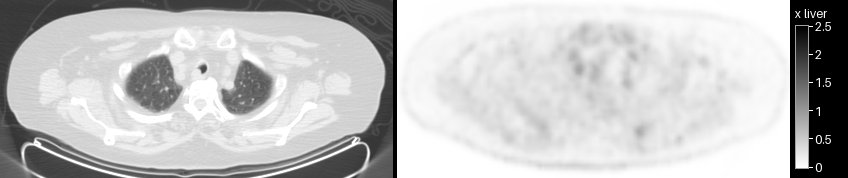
18F-FDG PET/CT, axial view (lung window); left: CT; right: PET, darker meaning more uptake.
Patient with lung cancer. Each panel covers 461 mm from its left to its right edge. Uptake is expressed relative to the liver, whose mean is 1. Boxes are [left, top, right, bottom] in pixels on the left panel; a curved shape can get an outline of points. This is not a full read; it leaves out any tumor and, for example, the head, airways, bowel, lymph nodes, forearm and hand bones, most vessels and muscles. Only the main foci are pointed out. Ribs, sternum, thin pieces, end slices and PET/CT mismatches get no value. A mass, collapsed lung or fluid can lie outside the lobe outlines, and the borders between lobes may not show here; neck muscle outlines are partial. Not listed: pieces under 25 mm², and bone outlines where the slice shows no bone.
Thoracic level.
The left upper lobe is at [221, 60, 272, 114], mean uptake 0.3 times the liver's. The right upper lobe is at [125, 54, 181, 112], mean uptake 0.3 times the liver's. The left deep back muscles are at [201, 115, 221, 131], mean uptake 0.3 times the liver's. The right deep back muscles are at [169, 113, 193, 133], mean uptake 0.3 times the liver's. The left clavicle is at [217, 31, 236, 48], mean uptake 0.5 times the liver's. Right clavicle [173, 30, 194, 47]: mean uptake 0.5 times the liver's. The left scapula is at outline 308,101 316,106 302,115 284,143 278,143 281,135 276,132 255,135 246,133 290,123. Right scapula at outline 73,98 84,99 91,114 107,126 128,131 138,130 143,134 118,133 113,136 112,143 105,142 104,127 90,117 81,104 73,103 71,100. Vertebrae (parts of two levels) at [193, 79, 216, 94] and outline 193,85 197,86 200,95 211,98 212,104 223,118 222,121 209,111 197,119 185,109. Right ribs at [149, 44, 167, 56] and [119, 64, 130, 77] and [114, 84, 123, 99] and [129, 111, 171, 122]. Left ribs: [244, 53, 262, 67] and [275, 78, 285, 95] and [214, 96, 234, 118] and [249, 97, 280, 120].